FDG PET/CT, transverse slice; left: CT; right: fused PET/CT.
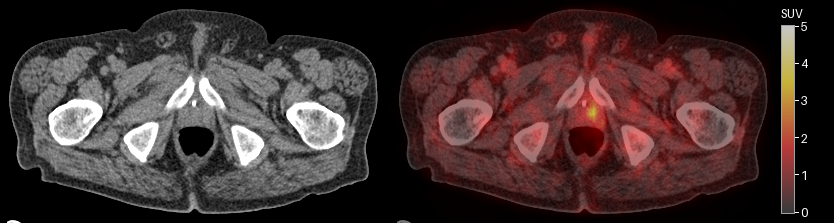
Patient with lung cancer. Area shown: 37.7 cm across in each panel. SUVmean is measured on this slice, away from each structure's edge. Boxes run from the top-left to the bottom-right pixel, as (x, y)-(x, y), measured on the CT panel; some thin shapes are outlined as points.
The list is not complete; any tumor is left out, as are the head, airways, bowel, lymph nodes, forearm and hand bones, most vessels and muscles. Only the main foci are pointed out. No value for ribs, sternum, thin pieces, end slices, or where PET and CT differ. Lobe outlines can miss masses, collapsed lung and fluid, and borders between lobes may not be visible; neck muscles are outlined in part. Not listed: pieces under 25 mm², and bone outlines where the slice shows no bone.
Pelvic level.
Outlined structures:
- Left gluteus maximus: (207, 152)-(344, 198); SUVmean 0.6
- Right gluteus maximus: (42, 145)-(173, 196); SUVmean 0.6
- Left iliopsoas: (288, 82)-(307, 101); SUVmean 0.7
- Right iliopsoas: (80, 78)-(99, 97); SUVmean 1.1
- Left ischium: (231, 125)-(263, 165); SUVmean 1.2
- Left pubic bone: (199, 77)-(224, 111); SUVmean 1.2
- Right ischium: (123, 122)-(158, 161); SUVmean 1.1
- Right pubic bone: (165, 75)-(193, 111); SUVmean 0.9
- Left femur: (286, 102)-(344, 149); SUVmean 0.6
- Right femur: (48, 99)-(102, 145); SUVmean 0.6